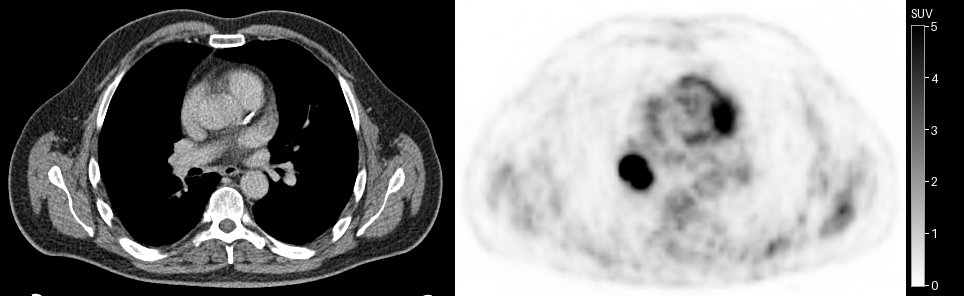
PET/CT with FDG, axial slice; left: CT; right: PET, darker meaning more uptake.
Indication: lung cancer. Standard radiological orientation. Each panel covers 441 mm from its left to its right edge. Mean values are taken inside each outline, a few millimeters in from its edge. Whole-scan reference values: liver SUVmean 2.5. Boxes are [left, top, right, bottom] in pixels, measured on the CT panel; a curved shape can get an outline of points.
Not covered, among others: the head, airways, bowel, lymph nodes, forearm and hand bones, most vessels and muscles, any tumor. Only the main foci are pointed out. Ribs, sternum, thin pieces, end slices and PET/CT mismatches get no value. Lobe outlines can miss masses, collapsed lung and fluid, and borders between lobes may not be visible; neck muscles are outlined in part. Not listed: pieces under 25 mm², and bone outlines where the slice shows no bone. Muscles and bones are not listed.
Chest.
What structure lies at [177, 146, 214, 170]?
Pulmonary artery.
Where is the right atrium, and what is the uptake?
At [180, 85, 202, 125]; SUVmean 1.7, below the liver.
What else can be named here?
Left atrium: [229, 131, 260, 150]
Left upper lobe: [215, 40, 356, 162] and [269, 142, 285, 160]; SUVmean 0.3, well below the liver
Aorta: [198, 97, 237, 129] and [240, 171, 268, 199]; SUVmean 1.8, below the liver
Left lower lobe: [252, 148, 356, 244]; SUVmean 0.5, well below the liver
Right lower lobe: [109, 173, 219, 246]; SUVmean 0.6, well below the liver
Main pulmonary artery: [221, 68, 264, 109]; SUVmean 2.7, similar to the liver
Right middle lobe: [171, 73, 188, 135]
Right upper lobe: [98, 43, 208, 190]; SUVmean 0.4, well below the liver
Focal uptake in the right lung field, in or next to the right lower lobe, at [163, 153, 198, 190]: peak above SUV 5, the top of the scale. Focal uptake at the level of the chest, 16 cm left of the midline, next to the left scapula, at [385, 208, 389, 213]: peak SUV 3.9 in this picture.